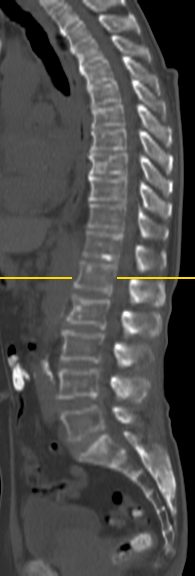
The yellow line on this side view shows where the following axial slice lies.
The line runs through the body of L1.
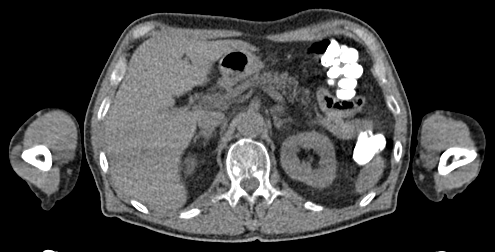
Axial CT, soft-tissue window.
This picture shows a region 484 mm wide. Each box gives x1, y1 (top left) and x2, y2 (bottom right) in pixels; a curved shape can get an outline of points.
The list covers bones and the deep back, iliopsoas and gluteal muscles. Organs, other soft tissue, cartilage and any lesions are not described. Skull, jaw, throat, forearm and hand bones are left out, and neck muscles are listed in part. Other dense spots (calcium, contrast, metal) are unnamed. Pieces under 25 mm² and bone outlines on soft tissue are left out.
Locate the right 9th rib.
At x1=98 y1=99 x2=109 y2=118.
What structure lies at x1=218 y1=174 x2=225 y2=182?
Right psoas.
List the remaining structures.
Left 9th rib: x1=387 y1=97 x2=399 y2=111
Right humerus: x1=22 y1=145 x2=51 y2=170
Left deep back muscles: x1=258 y1=199 x2=328 y2=230
L1 vertebra: x1=213 y1=139 x2=283 y2=206
Left 12th rib: x1=306 y1=202 x2=322 y2=210
Right 12th rib: x1=180 y1=209 x2=199 y2=218
Right deep back muscles: x1=190 y1=205 x2=248 y2=231
Left 11th rib: x1=361 y1=192 x2=374 y2=204
Right 8th rib: x1=112 y1=72 x2=120 y2=79
Right 11th rib: x1=130 y1=200 x2=146 y2=211
Left 10th rib: x1=395 y1=142 x2=400 y2=159
Right 10th rib: x1=99 y1=152 x2=106 y2=170
Left humerus: x1=438 y1=147 x2=476 y2=175